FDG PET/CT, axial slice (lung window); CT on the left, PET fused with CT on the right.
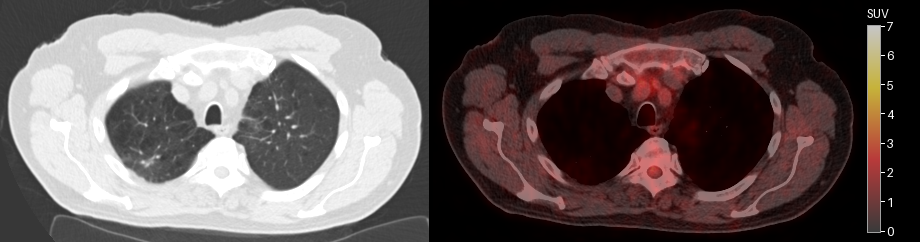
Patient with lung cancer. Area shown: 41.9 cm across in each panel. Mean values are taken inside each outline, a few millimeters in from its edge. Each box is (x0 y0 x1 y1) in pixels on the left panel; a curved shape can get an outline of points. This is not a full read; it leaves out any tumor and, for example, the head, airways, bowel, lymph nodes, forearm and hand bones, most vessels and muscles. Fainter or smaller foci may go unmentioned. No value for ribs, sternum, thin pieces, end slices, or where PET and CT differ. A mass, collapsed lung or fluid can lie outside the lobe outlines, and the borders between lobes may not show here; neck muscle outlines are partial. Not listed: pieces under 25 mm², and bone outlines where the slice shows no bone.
Chest.
[{"structure": "left upper lobe", "location": "(232 59 339 189)", "uptake": "SUVmean 0.3"}, {"structure": "right upper lobe", "location": "(106 79 214 183)", "uptake": "SUVmean 0.3"}, {"structure": "left deep back muscles", "location": "(224 189 257 211)", "uptake": "SUVmean 0.9"}, {"structure": "right deep back muscles", "location": "(180 186 214 209)", "uptake": "SUVmean 0.7"}, {"structure": "right clavicle", "location": "(184 71 200 83)"}, {"structure": "left scapula", "location": "outline 375,136 380,140 367,151 357,179 347,188 331,194 323,203 322,213 299,215 301,211 310,211 332,191 355,178 365,149 364,139"}, {"structure": "right scapula", "location": "outline 52,120 69,123 67,148 71,156 101,189 118,198 127,197 128,208 119,201 93,200 85,195 90,183 66,153 64,135 51,127", "uptake": "SUVmean 0.9"}, {"structure": "sternum", "location": "(185 42 252 72)"}, {"structure": "vertebrae (parts of two levels)", "location": "(206 138 234 155) and (189 152 245 194)", "uptake": "SUVmean 1.5"}, {"structure": "right ribs", "location": "(150 57 174 78) and (108 79 127 99) and (95 118 104 140) and (183 154 204 176) and (106 156 134 183)"}, {"structure": "left ribs", "location": "(294 56 317 74) and (261 59 275 74) and (337 92 346 114) and (334 132 346 155) and (238 154 248 173) and outline 319,175 321,176 319,181 299,197 279,200 267,197 267,192 288,192"}]